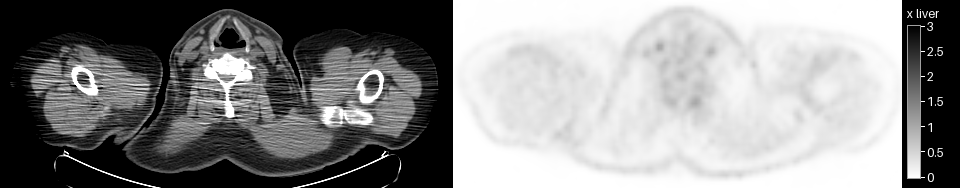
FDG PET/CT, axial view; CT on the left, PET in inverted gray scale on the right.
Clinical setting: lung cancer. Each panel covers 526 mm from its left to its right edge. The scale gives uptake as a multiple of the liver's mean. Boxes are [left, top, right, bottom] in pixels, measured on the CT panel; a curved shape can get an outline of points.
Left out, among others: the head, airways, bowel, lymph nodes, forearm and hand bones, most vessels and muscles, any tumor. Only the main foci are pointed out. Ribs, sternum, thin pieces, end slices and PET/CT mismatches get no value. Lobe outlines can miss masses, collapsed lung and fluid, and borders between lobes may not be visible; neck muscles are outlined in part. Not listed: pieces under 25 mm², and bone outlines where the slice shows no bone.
Middle of the neck.
Outlined structures:
- Left deep back muscles (part): [236, 93, 251, 116]
- Left clavicle: [324, 107, 343, 122]
- Left humerus: [357, 69, 382, 103]; mean uptake 0.2 times the liver's
- Right humerus: [71, 66, 97, 95]; mean uptake 0.3 times the liver's
- Left scapula: [345, 102, 371, 123]
- Cervical vertebrae (parts of two levels): outline 226,54 236,59 246,58 254,67 249,68 244,63 236,72 221,72 209,63 208,67 220,81 232,83 228,90 218,79 207,77 203,66 209,62 208,58 218,60 and [232, 70, 251, 83] and [225, 90, 233, 117]; mean uptake 0.7 times the liver's